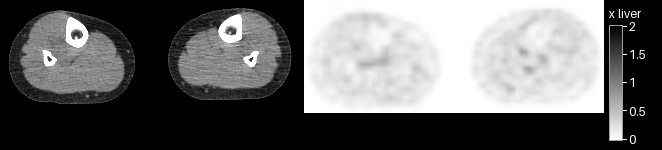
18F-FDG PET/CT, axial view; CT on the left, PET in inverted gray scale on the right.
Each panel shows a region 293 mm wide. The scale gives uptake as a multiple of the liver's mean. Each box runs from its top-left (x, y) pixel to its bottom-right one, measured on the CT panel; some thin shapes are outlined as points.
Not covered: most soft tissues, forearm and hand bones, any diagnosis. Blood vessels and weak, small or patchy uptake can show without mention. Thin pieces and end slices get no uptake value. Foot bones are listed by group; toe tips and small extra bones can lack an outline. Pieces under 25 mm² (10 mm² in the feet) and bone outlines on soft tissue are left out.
The slice passes through the lower legs.
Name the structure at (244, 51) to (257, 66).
Left fibula.
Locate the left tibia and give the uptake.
At (218, 14) to (242, 43); mean uptake 0.1 times the liver's.
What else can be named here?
Right tibia: (66, 17) to (88, 47); mean uptake 0.1 times the liver's
Right fibula: (43, 50) to (56, 66)